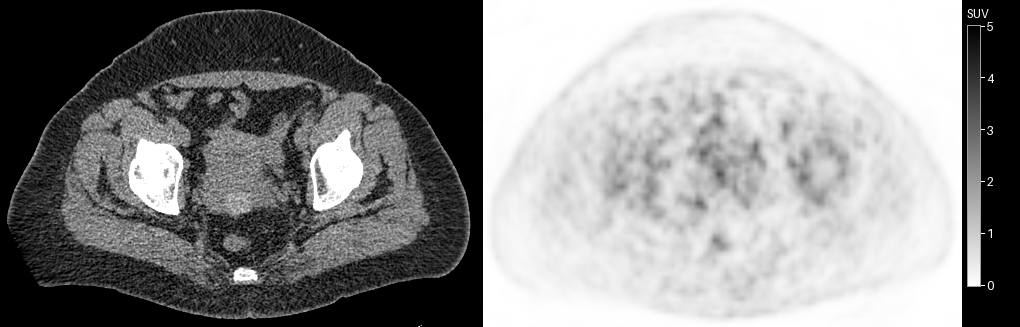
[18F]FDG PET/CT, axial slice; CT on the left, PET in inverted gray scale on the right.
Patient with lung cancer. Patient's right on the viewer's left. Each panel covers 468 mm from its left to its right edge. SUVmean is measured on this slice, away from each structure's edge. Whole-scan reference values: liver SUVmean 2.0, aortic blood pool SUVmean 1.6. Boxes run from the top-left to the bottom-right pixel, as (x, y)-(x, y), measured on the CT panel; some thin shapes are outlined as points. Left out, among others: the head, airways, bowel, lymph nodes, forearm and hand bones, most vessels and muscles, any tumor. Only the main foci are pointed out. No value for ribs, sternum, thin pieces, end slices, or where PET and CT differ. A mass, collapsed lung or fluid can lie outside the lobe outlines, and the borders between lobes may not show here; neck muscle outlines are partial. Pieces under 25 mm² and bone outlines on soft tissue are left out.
Pelvis.
Left external iliac or femoral artery at (304, 117)-(314, 128). Right external iliac or femoral artery at (167, 117)-(177, 126). Left external iliac or femoral vein, (295, 126)-(308, 149), SUVmean about 1.6, below the liver. The right external iliac or femoral vein is at (176, 124)-(189, 145). The left gluteus maximus is at (280, 193)-(423, 279), SUVmean about 0.6. Right gluteus maximus outline (75, 197) (92, 210) (113, 219) (179, 237) (209, 263) (211, 282) (196, 284) (157, 262) (79, 239) (70, 230) (66, 216) (67, 206): SUVmean about 0.6. Left gluteus medius (369, 134)-(408, 210): SUVmean about 0.6. The right gluteus medius is at (72, 143)-(114, 209), SUVmean about 0.8. Left gluteus minimus (350, 128)-(380, 204): SUVmean about 0.8. The right gluteus minimus is at (106, 156)-(140, 205), SUVmean about 1.1. Left iliopsoas, (309, 100)-(360, 142), SUVmean about 0.9. The right iliopsoas is at (121, 108)-(177, 142), SUVmean about 0.8. The left ilium and acetabulum are at (310, 130)-(362, 210), SUVmean about 1.5. Right ilium and acetabulum (130, 139)-(182, 213): SUVmean about 1.5. Sacrum at (233, 268)-(255, 284). The right femur is at (139, 163)-(160, 183).